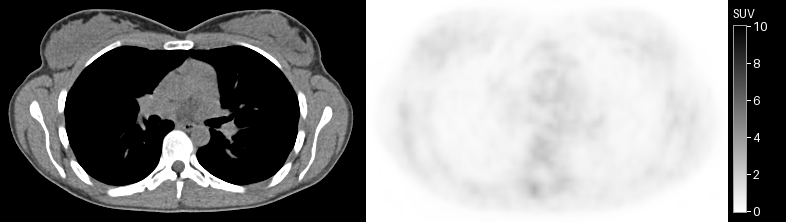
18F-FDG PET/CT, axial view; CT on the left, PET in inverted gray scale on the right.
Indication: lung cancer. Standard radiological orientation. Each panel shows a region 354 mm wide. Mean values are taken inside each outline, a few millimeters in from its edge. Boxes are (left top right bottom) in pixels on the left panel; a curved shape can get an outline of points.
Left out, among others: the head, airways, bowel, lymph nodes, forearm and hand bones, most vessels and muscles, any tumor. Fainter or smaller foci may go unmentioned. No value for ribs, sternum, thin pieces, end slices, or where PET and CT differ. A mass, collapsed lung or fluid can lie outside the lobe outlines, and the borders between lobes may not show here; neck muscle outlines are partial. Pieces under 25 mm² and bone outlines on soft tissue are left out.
The slice passes through the chest.
Outlined structures:
- Left lower lobe: (197 130 291 185); SUVmean 0.5
- Right lower lobe: (67 116 172 185); SUVmean 0.4
- Left upper lobe: (189 47 299 148); SUVmean 0.4
- Right upper lobe: (64 47 186 126); SUVmean 0.4
- Aorta: (166 78 189 98) and (190 125 209 146); SUVmean 1.3
- Main pulmonary artery: (190 64 214 95); SUVmean 1.1
- Pulmonary artery: (140 104 177 115) and (227 125 236 134)
- Left deep back muscles: (184 181 217 201); SUVmean 1.2
- Right deep back muscles: (146 181 176 201)
- Left scapula: outline 326,107 330,108 331,117 319,130 313,159 300,177 311,158 315,131
- Right scapula: outline 34,101 39,107 48,132 50,153 64,175 55,166 47,151 43,127 30,112 30,106
- Sternum: (165 40 192 49)
- Vertebrae (parts of two levels): outline 170,132 183,133 191,142 188,165 202,175 205,186 188,175 183,177 181,173 186,164 177,158 169,166 176,177 164,178 149,189 150,181 166,168 163,141 and (177 181 182 197)
- Right ribs: (87 42 117 64) and (58 92 65 112) and (60 129 68 148) and outline 161,158 164,162 162,168 153,175 142,191 129,194 110,194 112,190 132,186 145,179 156,169 and (72 162 91 183)
- Left ribs: (249 45 280 66) and (298 95 305 117) and (295 132 303 152) and outline 193,156 200,166 212,176 242,189 233,191 217,188 210,184 192,165 and (269 164 289 186)
Focal uptake in the right deep back muscles, at (165 185 170 193): peak SUV 3.1 in this picture.